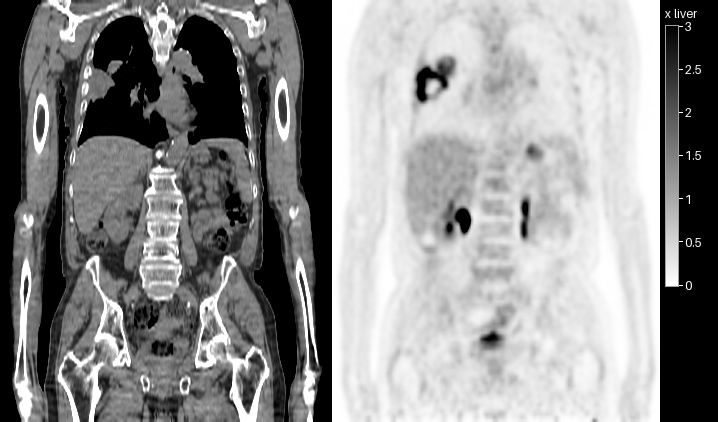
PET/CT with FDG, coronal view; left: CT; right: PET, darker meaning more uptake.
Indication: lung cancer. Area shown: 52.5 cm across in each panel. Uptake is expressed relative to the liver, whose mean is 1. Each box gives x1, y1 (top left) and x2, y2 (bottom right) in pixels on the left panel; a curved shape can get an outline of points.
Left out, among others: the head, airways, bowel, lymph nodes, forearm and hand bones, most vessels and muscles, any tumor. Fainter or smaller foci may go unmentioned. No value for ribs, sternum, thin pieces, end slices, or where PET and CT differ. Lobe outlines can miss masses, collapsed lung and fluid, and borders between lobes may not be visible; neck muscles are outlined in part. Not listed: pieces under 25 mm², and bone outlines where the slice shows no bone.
The plane lies in the middle of the trunk.
Structures:
Left adrenal gland: x1=184 y1=159 x2=192 y2=177
Right adrenal gland: x1=137 y1=169 x2=145 y2=177
Left kidney: x1=206 y1=191 x2=219 y2=202 and x1=199 y1=209 x2=210 y2=221
Right kidney: x1=103 y1=184 x2=142 y2=243; mean uptake 1.6 times the liver's
Liver: x1=74 y1=138 x2=146 y2=233; mean uptake on this slice 1.0 times the whole liver's mean
Left lower lobe: x1=189 y1=88 x2=246 y2=146; mean uptake 0.3 times the liver's
Right lower lobe: x1=79 y1=66 x2=166 y2=146; mean uptake 0.4 times the liver's
Right middle lobe: outline 116,88 121,88 121,90 116,94 116,96 113,97 113,99 109,99 108,102 97,102 96,105 89,108 89,103 95,103 96,100 104,100 106,94 109,94 110,91 115,91
Left upper lobe: x1=174 y1=16 x2=240 y2=99 and x1=236 y1=103 x2=243 y2=121; mean uptake 0.3 times the liver's
Right upper lobe: x1=94 y1=19 x2=151 y2=87; mean uptake 0.3 times the liver's
Pancreas: x1=204 y1=169 x2=222 y2=190; mean uptake 0.8 times the liver's
Spleen: outline 223,138 237,141 243,147 250,175 252,199 249,202 243,202 240,199 234,163 231,162 231,159 223,149 214,146 215,141 222,141; mean uptake 0.8 times the liver's
Stomach: x1=191 y1=144 x2=209 y2=162; mean uptake 1.8 times the liver's
Left atrium: x1=159 y1=91 x2=182 y2=118; mean uptake 0.7 times the liver's
Aorta: x1=167 y1=134 x2=188 y2=165 and x1=174 y1=50 x2=190 y2=71; mean uptake 0.8 times the liver's
Left iliac vein: x1=176 y1=288 x2=197 y2=308
Right iliac vein: x1=125 y1=284 x2=137 y2=302
Inferior vena cava: x1=141 y1=159 x2=145 y2=171
Pulmonary artery: x1=186 y1=66 x2=198 y2=74
Left deep back muscles: x1=168 y1=0 x2=181 y2=15; mean uptake 0.4 times the liver's
Right deep back muscles: x1=140 y1=0 x2=154 y2=12
Left gluteus medius: x1=227 y1=269 x2=262 y2=346; mean uptake 0.3 times the liver's
Right gluteus medius: x1=59 y1=272 x2=91 y2=355; mean uptake 0.4 times the liver's
Left gluteus minimus: outline 220,297 227,297 227,312 230,316 230,321 242,338 242,346 238,346 232,340 224,322 220,318 218,312 218,300; mean uptake 0.3 times the liver's
Right gluteus minimus: outline 94,297 99,297 101,303 101,318 98,327 87,346 79,349 78,352 72,352 72,347 79,343 88,327; mean uptake 0.4 times the liver's
Left psoas: x1=180 y1=203 x2=195 y2=265; mean uptake 0.3 times the liver's
Left iliopsoas: x1=201 y1=275 x2=219 y2=290
Right psoas: x1=124 y1=206 x2=145 y2=268; mean uptake 0.5 times the liver's
Right iliopsoas: x1=100 y1=272 x2=119 y2=299; mean uptake 0.6 times the liver's
Left ilium and acetabulum: x1=195 y1=256 x2=235 y2=368; mean uptake 0.4 times the liver's
Left inferior pubic (ischiopubic) ramus: x1=179 y1=375 x2=189 y2=393; mean uptake 0.5 times the liver's
Right ilium and acetabulum: outline 92,256 98,256 99,287 105,296 117,303 121,309 121,327 126,341 129,365 126,365 125,362 123,365 115,365 116,350 114,347 110,343 104,343 103,340 96,340 104,303 93,283 91,272 86,268 86,263; mean uptake 0.6 times the liver's
Right inferior pubic (ischiopubic) ramus: x1=141 y1=375 x2=149 y2=390
Sacrum: x1=155 y1=297 x2=166 y2=299 and x1=168 y1=294 x2=171 y2=296
Left femur: x1=209 y1=338 x2=268 y2=421; mean uptake 0.2 times the liver's
Right femur: x1=58 y1=338 x2=118 y2=421; mean uptake 0.3 times the liver's
Left humerus: x1=275 y1=78 x2=290 y2=143 and x1=289 y1=206 x2=298 y2=218; mean uptake 0.2 times the liver's
Right humerus: x1=33 y1=94 x2=48 y2=155 and x1=23 y1=216 x2=33 y2=227; mean uptake 0.2 times the liver's
Left scapula: outline 212,6 227,6 228,9 233,9 234,13 248,13 249,9 256,22 258,19 263,19 264,27 262,33 258,33 257,37 250,37 243,18 239,18 238,15 230,15 229,12 217,12 217,9 212,8 and x1=254 y1=0 x2=267 y2=5; mean uptake 0.6 times the liver's
Right scapula: outline 49,0 70,0 69,12 73,13 74,16 88,16 89,13 98,13 99,9 104,9 105,6 117,6 117,8 108,8 107,12 102,12 101,15 83,18 76,25 72,43 71,40 61,40 60,37 61,28 68,27 69,16 65,12 61,12 61,9 57,8 56,5 48,5; mean uptake 0.6 times the liver's
Vertebrae (parts of 10 levels): x1=157 y1=3 x2=167 y2=15 and x1=139 y1=6 x2=173 y2=24 and x1=179 y1=6 x2=184 y2=15 and x1=150 y1=25 x2=174 y2=43 and x1=154 y1=44 x2=170 y2=58 and x1=157 y1=59 x2=166 y2=65 and x1=152 y1=178 x2=177 y2=193 and x1=146 y1=197 x2=180 y2=218 and x1=147 y1=222 x2=178 y2=237 and x1=143 y1=241 x2=178 y2=258 and x1=140 y1=266 x2=181 y2=287; mean uptake 0.9 times the liver's
Right ribs: outline 132,9 135,9 136,15 121,15 120,18 114,18 113,21 108,21 107,24 108,19 110,19 111,16 115,16 116,13 131,13 and x1=144 y1=19 x2=149 y2=33 and x1=92 y1=31 x2=98 y2=43 and x1=86 y1=50 x2=92 y2=62 and x1=84 y1=69 x2=90 y2=77 and x1=82 y1=84 x2=87 y2=96 and x1=81 y1=100 x2=85 y2=112 and x1=76 y1=122 x2=82 y2=137 and x1=70 y1=150 x2=74 y2=165 and x1=70 y1=184 x2=71 y2=196 and x1=70 y1=216 x2=72 y2=221
Left ribs: x1=193 y1=9 x2=212 y2=18 and x1=176 y1=19 x2=182 y2=30 and x1=225 y1=31 x2=233 y2=40 and x1=233 y1=50 x2=240 y2=55 and x1=237 y1=66 x2=243 y2=74 and x1=240 y1=84 x2=246 y2=96 and x1=242 y1=103 x2=247 y2=115 and x1=246 y1=125 x2=250 y2=140 and x1=250 y1=153 x2=254 y2=165 and x1=253 y1=184 x2=256 y2=196 and x1=250 y1=222 x2=252 y2=227
On PET there is increased uptake at x1=113 y1=222 x2=121 y2=233, x1=117 y1=203 x2=120 y2=212 and x1=122 y1=209 x2=138 y2=233, in or next to the right kidney (highest among them: peak above 3 times the liver's mean, the top of the scale).
An area of increased uptake lies in the chest, right of the midline, next to the right upper lobe and the right middle lobe, covering x1=83 y1=56 x2=122 y2=102; peak above 3 times the liver's mean, the top of the scale.
Further areas of uptake in the abdomen or pelvis: x1=190 y1=200 x2=196 y2=237 and x1=149 y1=331 x2=167 y2=346; brightest of these: peak above 3 times the liver's mean, the top of the scale.